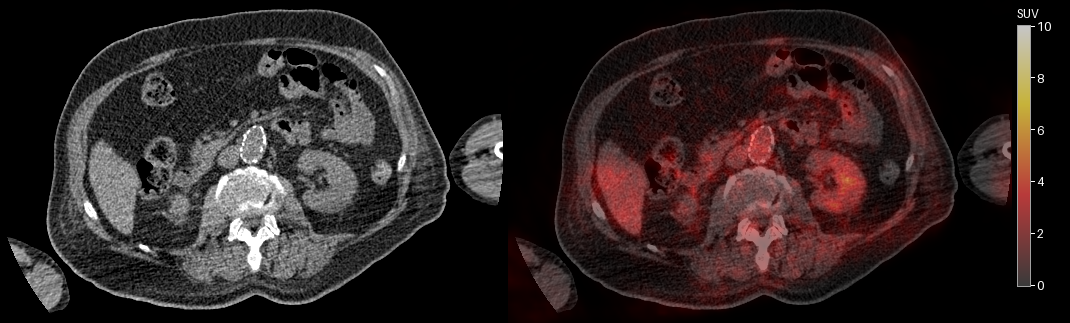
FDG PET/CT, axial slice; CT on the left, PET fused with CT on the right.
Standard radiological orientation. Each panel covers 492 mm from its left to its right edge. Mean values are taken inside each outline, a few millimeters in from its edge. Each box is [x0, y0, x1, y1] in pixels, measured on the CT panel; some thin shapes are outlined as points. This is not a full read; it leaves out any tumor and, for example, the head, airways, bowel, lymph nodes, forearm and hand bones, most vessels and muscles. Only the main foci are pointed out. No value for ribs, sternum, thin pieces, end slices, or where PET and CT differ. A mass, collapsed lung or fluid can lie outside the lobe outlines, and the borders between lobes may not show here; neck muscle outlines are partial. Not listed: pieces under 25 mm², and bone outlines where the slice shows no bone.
Abdominal level.
Left kidney [298, 150, 357, 212]: SUVmean 2.9. Right kidney [170, 194, 188, 218]: SUVmean 1.5. The liver is at [89, 140, 138, 233], SUVmean 2.3. The pancreas is at [192, 131, 232, 159], SUVmean 1.8. The aorta is at [240, 125, 268, 161], SUVmean 2.8. Inferior vena cava, [218, 145, 240, 167], SUVmean 2.2. Left deep back muscles, [264, 228, 329, 276], SUVmean 1.4. The right deep back muscles are at [187, 241, 246, 281], SUVmean 1.1. The left psoas is at [284, 182, 302, 215]. Right psoas, [201, 188, 219, 230], SUVmean 0.7. Vertebrae (parts of two levels), [233, 167, 283, 192] and [216, 176, 228, 195] and [253, 202, 262, 207] and [264, 214, 279, 233] and [227, 219, 242, 240] and [238, 227, 272, 269], SUVmean 1.6. The right ribs are at [84, 200, 95, 218] and [139, 244, 148, 250]. Left rib at [398, 156, 405, 169].
Increased uptake in or close to the left kidney lies at [332, 174, 346, 192]; peak SUV 5.0 in this picture.